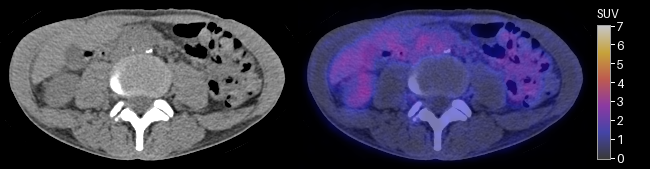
18F-FDG PET/CT, transverse slice; left: CT; right: fused PET/CT.
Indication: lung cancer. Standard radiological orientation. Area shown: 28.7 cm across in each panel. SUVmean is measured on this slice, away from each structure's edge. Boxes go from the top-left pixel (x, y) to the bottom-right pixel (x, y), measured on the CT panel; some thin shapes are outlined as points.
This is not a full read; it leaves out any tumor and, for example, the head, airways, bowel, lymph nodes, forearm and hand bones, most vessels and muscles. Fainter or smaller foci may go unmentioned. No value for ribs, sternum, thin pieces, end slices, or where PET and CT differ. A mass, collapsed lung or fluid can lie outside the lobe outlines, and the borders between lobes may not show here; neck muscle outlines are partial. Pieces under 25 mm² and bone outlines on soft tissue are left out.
The slice passes through the abdomen.
Structures:
- Gallbladder: (66, 45) to (79, 59)
- Right kidney: (46, 79) to (73, 104); SUVmean 2.3
- Liver: (32, 25) to (107, 82); SUVmean 2.0
- Left common iliac artery: (146, 45) to (152, 51)
- Left deep back muscles: (148, 116) to (202, 156); SUVmean 0.6
- Right deep back muscles: (77, 119) to (133, 156); SUVmean 0.6
- Left psoas: (173, 63) to (207, 105); SUVmean 0.8
- Right psoas: (76, 62) to (108, 105); SUVmean 0.7
- Vertebrae (parts of two levels): (111, 77) to (121, 91) and (154, 100) to (173, 116) and (111, 102) to (122, 116) and outline (153, 108) (161, 111) (167, 119) (156, 119) (142, 129) (142, 148) (137, 150) (137, 131) (133, 123) (119, 116) (116, 119) (123, 109) (128, 109) (141, 120); SUVmean 1.1